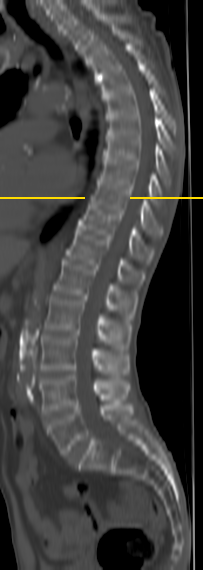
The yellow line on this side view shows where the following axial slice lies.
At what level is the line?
The line crosses the T10 vertebral body.
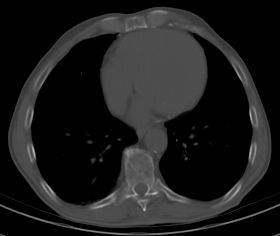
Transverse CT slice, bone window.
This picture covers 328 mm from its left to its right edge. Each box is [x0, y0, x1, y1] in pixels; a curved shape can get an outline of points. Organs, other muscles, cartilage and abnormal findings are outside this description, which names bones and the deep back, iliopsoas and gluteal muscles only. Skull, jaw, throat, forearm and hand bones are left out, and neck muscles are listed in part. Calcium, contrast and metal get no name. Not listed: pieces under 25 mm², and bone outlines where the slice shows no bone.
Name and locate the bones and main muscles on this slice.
On this slice:
Part of T9: [137, 199, 148, 210]
T10: [114, 149, 158, 205]
Left rib 6: [233, 62, 247, 85]
Left rib 7: [249, 107, 257, 127]
Left rib 8: [249, 143, 256, 164]
Left rib 9: [212, 182, 241, 207]
Left rib 10: outline 157,179 173,193 185,198 185,202 168,197 156,186 155,183
Right rib 6: [34, 67, 49, 90]
Right rib 7: [25, 108, 32, 129]
Right rib 8: [27, 144, 35, 163]
Right rib 9: [41, 181, 57, 202]
Right rib 10: outline 124,183 124,189 113,202 92,208 95,203 114,192 119,191
Sternum: [121, 16, 147, 30]
Left paraspinal muscles: [148, 200, 191, 216]
Right paraspinal muscles: [100, 202, 140, 217]